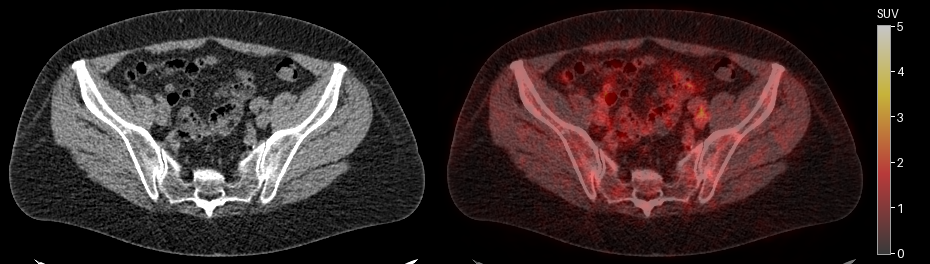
18F-FDG PET/CT, axial slice; CT on the left, PET fused with CT on the right.
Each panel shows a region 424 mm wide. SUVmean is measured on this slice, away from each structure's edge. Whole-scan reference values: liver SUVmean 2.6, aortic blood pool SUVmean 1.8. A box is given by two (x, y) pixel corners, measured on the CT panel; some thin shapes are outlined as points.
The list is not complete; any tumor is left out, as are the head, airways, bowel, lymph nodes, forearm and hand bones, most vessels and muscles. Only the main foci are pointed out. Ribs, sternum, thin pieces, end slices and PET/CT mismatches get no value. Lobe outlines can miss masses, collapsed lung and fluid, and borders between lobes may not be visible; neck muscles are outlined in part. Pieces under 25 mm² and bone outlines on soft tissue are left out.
Pelvic level.
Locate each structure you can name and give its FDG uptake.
The left iliac artery is at (254, 98)-(269, 108). Right iliac artery: (156, 96)-(164, 109). Left iliac vein: (256, 112)-(269, 128). The right iliac vein is at (156, 109)-(169, 125). Left deep back muscles at (219, 204)-(238, 215). Right deep back muscles at (179, 203)-(201, 215). The left gluteus maximus is at (279, 163)-(346, 202), SUVmean 0.6. Right gluteus maximus outline (73, 153) (84, 153) (120, 170) (146, 192) (149, 200) (146, 203) (133, 202) (94, 179) (73, 162): SUVmean 0.6. Left gluteus medius, outline (356, 89) (363, 90) (369, 104) (369, 120) (358, 142) (327, 162) (287, 177) (294, 158) (308, 144) (341, 126) (350, 117), SUVmean 0.7. Right gluteus medius outline (54, 101) (63, 101) (82, 123) (120, 146) (129, 155) (132, 169) (93, 152) (57, 142) (51, 128): SUVmean 0.7. The left gluteus minimus is at outline (344, 76) (354, 84) (349, 112) (334, 128) (308, 138) (338, 106) (339, 86), SUVmean 0.7. Right gluteus minimus, outline (68, 79) (73, 79) (81, 102) (103, 119) (118, 137) (111, 137) (71, 109) (67, 100), SUVmean 0.6. Left iliopsoas (268, 72)-(330, 128): SUVmean 0.7. Right iliopsoas, (96, 79)-(153, 125), SUVmean 0.7. Left ilium outline (336, 63) (346, 69) (340, 79) (334, 109) (301, 139) (272, 199) (262, 202) (264, 144) (274, 132) (297, 126) (313, 111) (330, 86): SUVmean 1.0. Right ilium, outline (81, 59) (104, 102) (122, 118) (143, 127) (160, 147) (163, 168) (155, 184) (157, 199) (148, 194) (122, 136) (85, 103) (73, 69) (73, 64), SUVmean 1.1. Sacrum, (159, 146)-(263, 215), SUVmean 1.0.